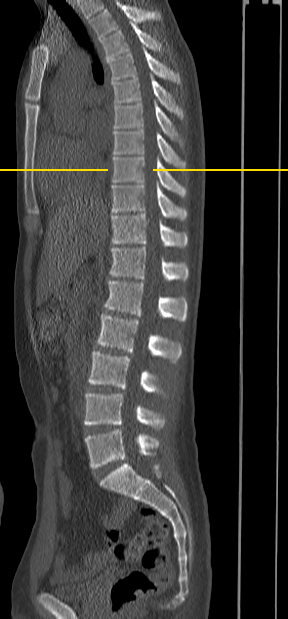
The yellow line on this side view shows where the following axial slice lies.
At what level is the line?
The slice is at T9.
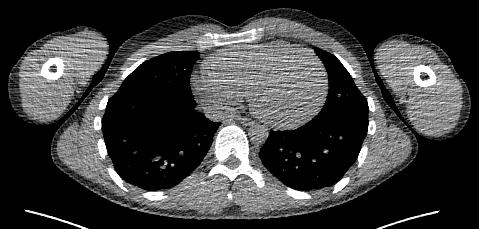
Axial CT, soft-tissue window.
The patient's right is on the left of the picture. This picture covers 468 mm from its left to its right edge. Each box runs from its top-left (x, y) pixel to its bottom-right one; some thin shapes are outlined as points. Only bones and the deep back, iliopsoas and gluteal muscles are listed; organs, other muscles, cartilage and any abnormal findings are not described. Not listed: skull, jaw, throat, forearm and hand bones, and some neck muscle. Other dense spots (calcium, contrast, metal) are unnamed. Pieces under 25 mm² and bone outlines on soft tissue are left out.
[{"structure": "T9 vertebra", "location": "(210, 126) to (263, 185)"}, {"structure": "left 4th rib", "location": "(340, 58) to (353, 75)"}, {"structure": "left 5th rib", "location": "(368, 97) to (374, 110)"}, {"structure": "left 6th rib", "location": "(369, 122) to (374, 133)"}, {"structure": "left 7th rib", "location": "(359, 146) to (366, 164)"}, {"structure": "left 8th rib", "location": "(334, 178) to (348, 191)"}, {"structure": "left 9th rib", "location": "(287, 189) to (309, 198)"}, {"structure": "right 4th rib", "location": "(124, 59) to (144, 77)"}, {"structure": "right 5th rib", "location": "(99, 97) to (107, 108)"}, {"structure": "right 6th rib", "location": "(94, 117) to (100, 128)"}, {"structure": "right 7th rib", "location": "(98, 140) to (105, 156)"}, {"structure": "right 8th rib", "location": "(109, 169) to (124, 189)"}, {"structure": "right 9th rib", "location": "(144, 193) to (163, 199)"}, {"structure": "sternum", "location": "(213, 30) to (254, 44)"}, {"structure": "left humerus", "location": "(413, 65) to (435, 86)"}, {"structure": "right humerus", "location": "(41, 58) to (63, 79)"}, {"structure": "left deep back muscles", "location": "(236, 179) to (284, 208)"}, {"structure": "right deep back muscles", "location": "(176, 176) to (226, 207)"}]